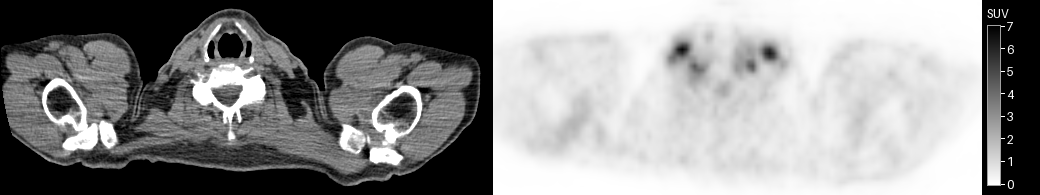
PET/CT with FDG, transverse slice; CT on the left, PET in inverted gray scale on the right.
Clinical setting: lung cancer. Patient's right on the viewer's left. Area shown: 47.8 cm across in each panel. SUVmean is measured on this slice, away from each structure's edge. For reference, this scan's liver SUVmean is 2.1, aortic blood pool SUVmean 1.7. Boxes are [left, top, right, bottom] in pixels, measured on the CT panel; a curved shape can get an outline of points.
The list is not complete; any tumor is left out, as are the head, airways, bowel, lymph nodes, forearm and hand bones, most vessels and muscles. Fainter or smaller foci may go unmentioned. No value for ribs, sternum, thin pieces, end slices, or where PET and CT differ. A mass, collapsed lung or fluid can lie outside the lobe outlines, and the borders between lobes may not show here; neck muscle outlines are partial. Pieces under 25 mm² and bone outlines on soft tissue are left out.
Middle of the neck.
[{"structure": "left paraspinal muscles (part)", "location": "[240, 118, 262, 137]", "uptake": "mean SUV 0.9"}, {"structure": "right paraspinal muscles (part)", "location": "[192, 118, 217, 134]"}, {"structure": "left clavicle", "location": "[339, 126, 364, 151]", "uptake": "mean SUV 0.7"}, {"structure": "right clavicle", "location": "[99, 122, 116, 146]", "uptake": "mean SUV 1.4"}, {"structure": "left humerus", "location": "[371, 86, 421, 144]", "uptake": "mean SUV 0.6"}, {"structure": "right humerus", "location": "[42, 78, 87, 131]", "uptake": "mean SUV 0.7"}, {"structure": "left scapula", "location": "[366, 135, 401, 164]", "uptake": "mean SUV 0.7"}, {"structure": "right scapula", "location": "[63, 122, 98, 151]", "uptake": "mean SUV 1.2"}, {"structure": "cervical vertebrae (parts of two levels)", "location": "[191, 67, 263, 106] and outline 200,86 208,87 214,99 224,107 236,107 230,120 226,112 220,106 215,105 213,100 203,102 206,98 198,90 and [237, 110, 240, 120] and [223, 113, 227, 120]", "uptake": "mean SUV 1.4"}]
A focus of increased uptake lies in the middle of the neck, right of the midline, next to the spine, at [175, 41, 212, 73]; SUV up to 6.9 here. There is a focus of increased uptake in the middle of the neck, far left of the midline (SUV up to 6.3 here), at [267, 44, 285, 61]. Focal uptake in the middle of the neck, left of the midline, next to the spine, at [252, 58, 262, 71]: SUV up to 4.6 here.